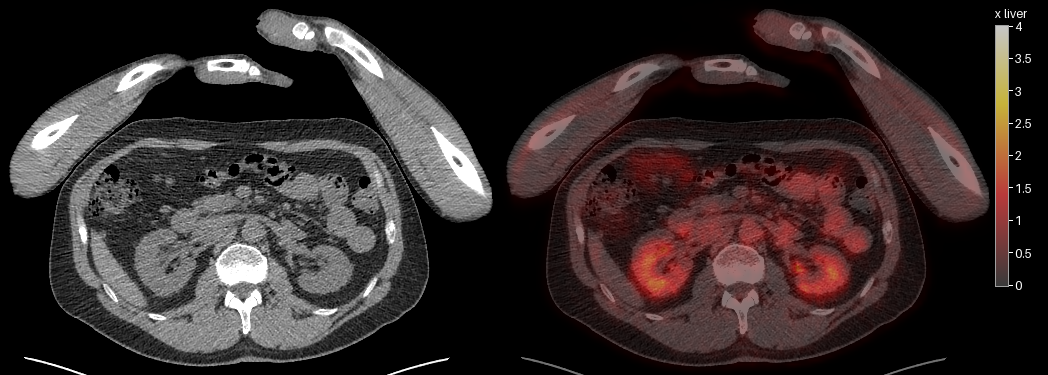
18F-FDG PET/CT, axial view; left: CT; right: fused PET/CT.
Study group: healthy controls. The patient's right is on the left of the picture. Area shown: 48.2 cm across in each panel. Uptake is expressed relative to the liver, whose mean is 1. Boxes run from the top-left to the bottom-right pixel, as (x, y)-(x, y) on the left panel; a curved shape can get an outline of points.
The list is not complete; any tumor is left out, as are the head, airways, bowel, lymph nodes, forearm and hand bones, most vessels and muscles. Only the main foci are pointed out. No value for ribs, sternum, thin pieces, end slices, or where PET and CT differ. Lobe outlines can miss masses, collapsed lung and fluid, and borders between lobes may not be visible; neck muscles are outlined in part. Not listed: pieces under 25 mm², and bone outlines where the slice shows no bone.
Abdominal level.
On this slice:
Left kidney: (296, 245)-(351, 294); mean uptake 1.3 times the liver's
Right kidney: (136, 232)-(196, 297); mean uptake 1.3 times the liver's
Liver: outline (90, 229) (103, 235) (112, 254) (146, 293) (152, 304) (150, 309) (140, 311) (119, 297) (97, 275) (91, 260)
Pancreas: (193, 193)-(236, 212); mean uptake 0.4 times the liver's
Aorta: (242, 219)-(264, 241); mean uptake 0.9 times the liver's
Inferior vena cava: (194, 216)-(225, 241); mean uptake 0.8 times the liver's
Left deep back muscles: (252, 302)-(323, 346); mean uptake 0.2 times the liver's
Right deep back muscles: (159, 308)-(238, 349); mean uptake 0.2 times the liver's
Left psoas: (270, 259)-(289, 292); mean uptake 0.2 times the liver's
Right psoas: (196, 263)-(215, 298); mean uptake 0.2 times the liver's
Vertebrae (parts of two levels): (216, 243)-(266, 284) and (252, 290)-(261, 303) and (225, 291)-(232, 306) and (230, 297)-(255, 333); mean uptake 0.5 times the liver's
Right ribs: (79, 228)-(86, 241) and (104, 283)-(117, 301) and (150, 314)-(164, 319)
Left ribs: (386, 222)-(394, 241) and (364, 279)-(375, 296) and (315, 308)-(335, 313)